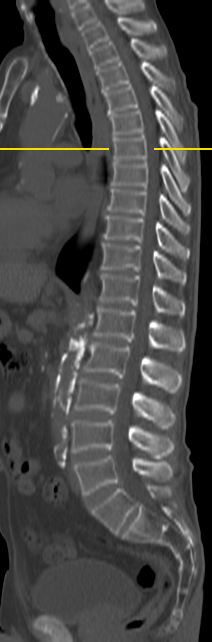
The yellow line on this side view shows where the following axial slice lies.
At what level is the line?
The line runs through the body of T7.
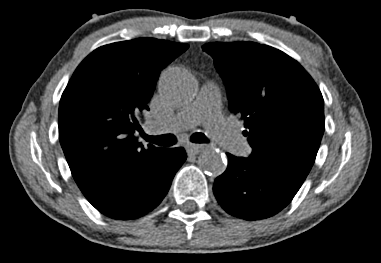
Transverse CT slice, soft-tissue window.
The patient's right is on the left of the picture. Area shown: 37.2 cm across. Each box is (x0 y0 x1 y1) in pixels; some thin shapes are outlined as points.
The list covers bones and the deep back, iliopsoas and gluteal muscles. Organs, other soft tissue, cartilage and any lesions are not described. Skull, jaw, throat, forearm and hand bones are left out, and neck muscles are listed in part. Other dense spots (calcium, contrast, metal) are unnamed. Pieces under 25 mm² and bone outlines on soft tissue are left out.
Anatomy:
Part of T6: (187 226 192 237)
T7: (175 166 207 207) and (168 209 210 225)
Left rib 3: outline 263,31 279,39 285,47 298,55 300,60 255,37
Left rib 4: (321 83 331 105)
Left rib 5: (325 117 334 134)
Left rib 6: (316 146 326 167)
Left rib 7: (288 181 309 214)
Right rib 3: (91 29 127 50)
Right rib 4: (53 77 67 103)
Right rib 5: (50 123 58 143)
Right rib 6: (59 158 70 180)
Right rib 7: (81 200 104 223)
Sternum: (176 26 209 41)
Left scapula: outline 347,132 350,133 351,150 348,160 336,177 316,192 316,189 324,181 330,180 337,173 342,161 343,144
Right scapula: outline 32,133 35,134 40,149 41,164 60,190 50,184 45,173 32,157 30,148
Left paraspinal muscles: (195 223 234 242)
Right paraspinal muscles: (145 220 184 240)